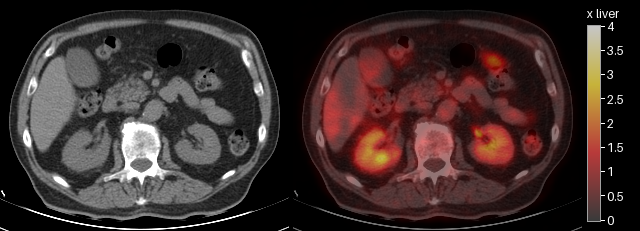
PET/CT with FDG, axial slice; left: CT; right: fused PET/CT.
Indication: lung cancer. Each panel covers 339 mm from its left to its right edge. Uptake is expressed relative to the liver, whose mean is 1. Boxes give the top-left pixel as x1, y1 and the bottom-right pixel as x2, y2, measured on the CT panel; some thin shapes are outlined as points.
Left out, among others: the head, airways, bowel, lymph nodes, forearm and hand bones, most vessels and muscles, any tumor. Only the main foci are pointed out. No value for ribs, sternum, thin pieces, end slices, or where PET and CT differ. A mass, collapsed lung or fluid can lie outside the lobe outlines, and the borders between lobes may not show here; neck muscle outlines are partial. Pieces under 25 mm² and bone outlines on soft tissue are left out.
Abdominal level.
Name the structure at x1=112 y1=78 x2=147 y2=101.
Pancreas, mean uptake 0.6 times the liver's.
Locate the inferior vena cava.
At x1=124 y1=102 x2=138 y2=109.
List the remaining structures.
Right ribs: x1=28 y1=78 x2=36 y2=94 and x1=24 y1=130 x2=30 y2=147 and x1=54 y1=176 x2=67 y2=186
Right psoas: x1=114 y1=148 x2=120 y2=166
Aorta: x1=143 y1=99 x2=161 y2=120; mean uptake 1.0 times the liver's
Liver: x1=30 y1=57 x2=74 y2=151; mean uptake on this slice 0.8 times the whole liver's mean
Right kidney: x1=62 y1=130 x2=109 y2=170; mean uptake 2.1 times the liver's
Gallbladder: x1=65 y1=48 x2=97 y2=86; mean uptake 0.8 times the liver's
Left psoas: x1=162 y1=142 x2=169 y2=162
Vertebrae (parts of two levels): x1=105 y1=124 x2=167 y2=183 and x1=138 y1=199 x2=144 y2=203; mean uptake 0.9 times the liver's
Left kidney: x1=175 y1=124 x2=220 y2=164; mean uptake 1.6 times the liver's
Left ribs: x1=255 y1=85 x2=263 y2=95 and x1=259 y1=125 x2=265 y2=141 and x1=222 y1=171 x2=234 y2=178
Left deep back muscles: x1=148 y1=177 x2=205 y2=203; mean uptake 0.3 times the liver's
Right deep back muscles: x1=81 y1=183 x2=136 y2=206; mean uptake 0.4 times the liver's
On PET there is increased uptake at x1=183 y1=130 x2=188 y2=135 and x1=187 y1=139 x2=207 y2=150, in or next to the left kidney (brightest of these: peak uptake 2.4 times the liver's mean). On PET there is increased uptake at x1=69 y1=133 x2=95 y2=165, in or next to the right kidney (peak uptake 3.1 times the liver's mean).